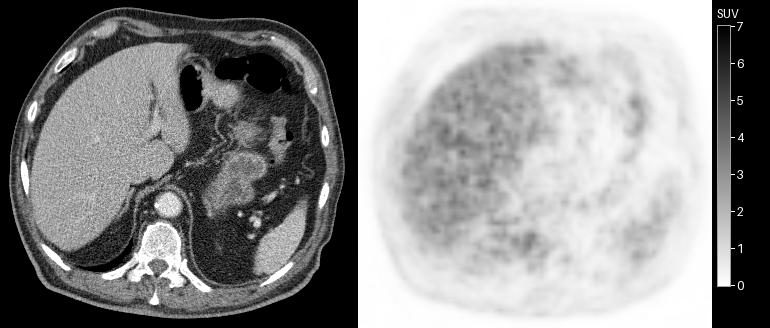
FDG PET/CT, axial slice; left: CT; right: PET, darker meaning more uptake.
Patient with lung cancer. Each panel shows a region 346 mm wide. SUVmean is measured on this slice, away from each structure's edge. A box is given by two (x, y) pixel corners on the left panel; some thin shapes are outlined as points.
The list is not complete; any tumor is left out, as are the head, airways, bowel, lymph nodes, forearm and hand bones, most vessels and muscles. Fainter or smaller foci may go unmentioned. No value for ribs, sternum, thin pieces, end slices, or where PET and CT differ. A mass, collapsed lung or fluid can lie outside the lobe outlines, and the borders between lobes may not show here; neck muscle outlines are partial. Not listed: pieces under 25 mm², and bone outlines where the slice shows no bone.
The slice passes through the abdomen.
| Structure | Location | Uptake |
|---|---|---|
| right adrenal gland | (120, 188)-(133, 215) | - |
| liver | (31, 42)-(190, 250) | SUVmean about 2.5 |
| right lower lobe | (88, 256)-(122, 270) | - |
| spleen | (252, 197)-(307, 275) | SUVmean about 1.6, below the liver |
| stomach | (202, 120)-(267, 216) and (180, 63)-(245, 112) | SUVmean about 0.9, well below the liver |
| aorta | (156, 193)-(181, 216) | SUVmean about 1.4, below the liver |
| inferior vena cava | (129, 169)-(148, 182) | - |
| portal and splenic vein | (148, 103)-(162, 136) and (252, 217)-(261, 229) | - |
| left deep back muscles | (160, 285)-(225, 307) | SUVmean about 0.7 |
| right deep back muscles | (94, 280)-(150, 299) | SUVmean about 0.5 |
| vertebrae (parts of two levels) | (129, 223)-(184, 285) and (149, 293)-(158, 304) | SUVmean about 2.1 |
| right ribs | (55, 51)-(73, 72) and (28, 103)-(36, 121) and (22, 162)-(28, 193) and (43, 245)-(68, 270) and (103, 255)-(136, 278) | - |
| left ribs | (322, 126)-(327, 145) and (319, 185)-(327, 207) and (180, 259)-(208, 291) and (260, 263)-(290, 285) | - |